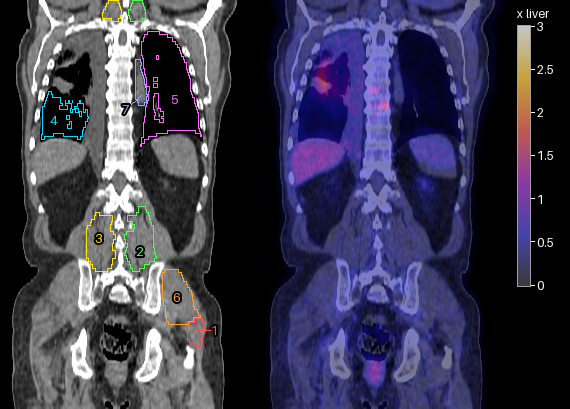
PET/CT with FDG, coronal reformat; CT on the left, PET fused with CT on the right.
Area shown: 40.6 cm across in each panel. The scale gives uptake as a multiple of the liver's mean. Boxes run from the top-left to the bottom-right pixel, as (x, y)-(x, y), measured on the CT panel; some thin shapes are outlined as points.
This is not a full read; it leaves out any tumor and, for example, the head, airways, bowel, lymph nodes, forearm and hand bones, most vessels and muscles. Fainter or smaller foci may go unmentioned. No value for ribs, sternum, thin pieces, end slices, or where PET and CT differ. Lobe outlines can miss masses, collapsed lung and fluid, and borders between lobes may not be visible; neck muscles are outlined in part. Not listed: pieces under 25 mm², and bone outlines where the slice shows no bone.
The plane lies in the back part of the trunk.
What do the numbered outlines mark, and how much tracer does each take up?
1: left gluteus maximus
2: left deep back muscles, mean uptake 0.4 times the liver's
3: right deep back muscles, mean uptake 0.4 times the liver's
4: right lower lobe, mean uptake 0.4 times the liver's
5: left lower lobe, mean uptake 0.2 times the liver's
6: left gluteus medius, mean uptake 0.3 times the liver's
7: aorta
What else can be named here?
Left kidney: (164, 181)-(167, 186)
Liver: (34, 137)-(86, 183); here 1.0 times the whole liver's mean
Spleen: (151, 134)-(197, 177); mean uptake 0.6 times the liver's
Right gluteus maximus: (31, 303)-(60, 405); mean uptake 0.3 times the liver's
Right gluteus medius: (49, 262)-(79, 314); mean uptake 0.4 times the liver's
Left hip bone: (135, 328)-(161, 380); mean uptake 0.3 times the liver's
Left ilium: (145, 262)-(163, 314); mean uptake 0.4 times the liver's
Right ilium: (78, 259)-(91, 311); mean uptake 0.4 times the liver's
Right hip bone: (72, 328)-(91, 377); mean uptake 0.3 times the liver's
Sacrum: (126, 278)-(146, 308) and (91, 275)-(113, 305) and (110, 284)-(129, 302); mean uptake 0.4 times the liver's
Left femur: (184, 347)-(193, 367)
Left scapula: outline (209, 0) (220, 0) (220, 5) (218, 6) (218, 8) (214, 9) (213, 15) (208, 19) (205, 27) (202, 28) (206, 59) (206, 77) (208, 83) (210, 84) (209, 90) (211, 97) (210, 102) (204, 102) (205, 97) (208, 96) (209, 87) (206, 83) (206, 62) (203, 52) (202, 37) (194, 27) (188, 27) (187, 24) (178, 24) (178, 22) (198, 22) (199, 19) (202, 19) (205, 15); mean uptake 0.3 times the liver's
Right scapula: outline (40, 0) (44, 0) (44, 2) (46, 3) (48, 11) (50, 12) (51, 18) (55, 19) (56, 22) (68, 22) (70, 16) (74, 16) (74, 21) (72, 21) (71, 24) (56, 24) (55, 27) (53, 27) (52, 30) (50, 31) (49, 36) (46, 37) (46, 40) (44, 41) (43, 46) (41, 47) (41, 52) (39, 56) (39, 61) (36, 71) (34, 72) (34, 80) (36, 84) (36, 90) (34, 91) (34, 93) (32, 93) (34, 66) (36, 65) (36, 62) (40, 52) (40, 47) (42, 46) (42, 41) (44, 40) (44, 37) (46, 36) (48, 31) (51, 30) (50, 19) (46, 15) (45, 9) (42, 8) (42, 6) (40, 5)
Vertebrae (parts of 17 levels): (124, 0)-(128, 5) and (122, 12)-(126, 21) and (103, 19)-(143, 33) and (113, 31)-(131, 52) and (110, 50)-(131, 65) and (110, 66)-(130, 80) and (108, 81)-(130, 96) and (108, 97)-(131, 111) and (108, 112)-(131, 127) and (107, 128)-(132, 146) and (105, 147)-(132, 164) and (105, 165)-(131, 180) and (98, 184)-(140, 211) and (103, 203)-(107, 211) and (129, 203)-(133, 211) and (115, 215)-(123, 227) and (116, 234)-(123, 249) and (118, 253)-(123, 264) and (106, 265)-(131, 277); mean uptake 0.7 times the liver's
Right ribs: (88, 19)-(104, 27) and (66, 25)-(82, 33) and (105, 31)-(112, 43) and (54, 44)-(60, 52) and (108, 47)-(110, 55) and (48, 59)-(52, 68) and (42, 75)-(47, 83) and (38, 91)-(43, 99) and (34, 109)-(39, 121) and (30, 137)-(33, 149) and (102, 169)-(106, 180) and (31, 172)-(35, 183) and (39, 206)-(42, 211)
Left ribs: outline (146, 22) (154, 22) (155, 25) (161, 25) (162, 28) (173, 28) (178, 36) (173, 36) (172, 33) (166, 33) (165, 30) (159, 30) (158, 27) (147, 27) (146, 30) (144, 30) (143, 25) (145, 25) and (132, 34)-(138, 43) and (182, 47)-(189, 55) and (132, 47)-(134, 55) and (189, 66)-(194, 74) and (193, 84)-(197, 93) and (197, 100)-(202, 108) and (200, 119)-(204, 130) and (202, 144)-(206, 155) and (132, 169)-(137, 180) and (203, 175)-(207, 186) and (198, 203)-(200, 211)
There is a focus of increased uptake in the chest, right of the midline (peak uptake 1.6 times the liver's mean), at (59, 69)-(69, 90).